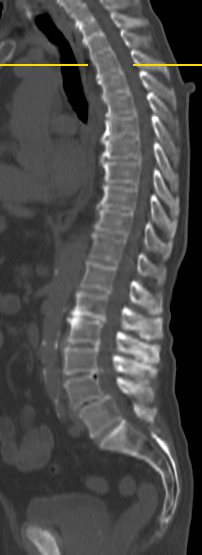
Sagittal CT along the spine; the yellow line, broken over the vertebra, marks the level of the next picture.
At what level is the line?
The line crosses the T4 vertebral body.
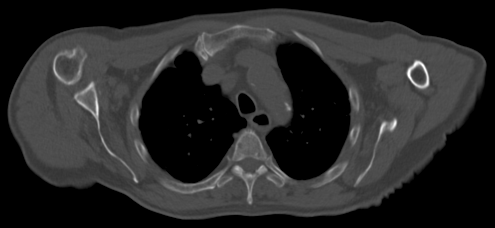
CT, axial slice, bone window.
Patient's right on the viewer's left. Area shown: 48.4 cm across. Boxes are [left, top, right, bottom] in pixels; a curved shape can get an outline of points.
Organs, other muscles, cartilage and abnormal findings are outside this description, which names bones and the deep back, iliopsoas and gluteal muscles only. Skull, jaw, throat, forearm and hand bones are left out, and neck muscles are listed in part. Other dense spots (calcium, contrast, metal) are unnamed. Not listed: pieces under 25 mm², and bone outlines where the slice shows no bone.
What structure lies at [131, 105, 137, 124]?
Right 3rd rib.
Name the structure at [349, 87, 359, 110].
Left 3rd rib.
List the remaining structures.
Sternum: [201, 25, 270, 54]
Left humerus: [406, 59, 429, 89]
Left 5th rib: [311, 162, 347, 187] and [265, 157, 291, 182]
Right 5th rib: outline 224,170 214,186 208,189 180,192 163,184 163,181 197,184
Right 2nd rib: [151, 47, 180, 80]
Left 2nd rib: [294, 31, 322, 55]
Right 4th rib: [135, 141, 146, 161]
Right humerus: [52, 45, 87, 85]
Left deep back muscles: [255, 179, 282, 200]
T4 vertebra: [232, 130, 265, 160] and [234, 170, 262, 203]
Left 4th rib: [349, 125, 359, 146]
Left scapula: outline 393,117 396,118 395,127 391,131 385,131 380,136 370,167 356,183 358,176 372,158 381,122
Right deep back muscles: [215, 179, 245, 200]
Part of T5: [268, 173, 283, 186] and [217, 176, 231, 186] and [257, 165, 267, 172] and [234, 165, 242, 170]
Right scapula: outline 90,79 96,83 99,127 111,151 121,157 137,181 119,159 108,153 95,118 74,99 76,92